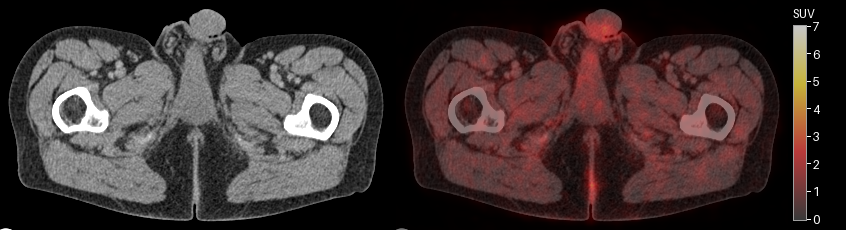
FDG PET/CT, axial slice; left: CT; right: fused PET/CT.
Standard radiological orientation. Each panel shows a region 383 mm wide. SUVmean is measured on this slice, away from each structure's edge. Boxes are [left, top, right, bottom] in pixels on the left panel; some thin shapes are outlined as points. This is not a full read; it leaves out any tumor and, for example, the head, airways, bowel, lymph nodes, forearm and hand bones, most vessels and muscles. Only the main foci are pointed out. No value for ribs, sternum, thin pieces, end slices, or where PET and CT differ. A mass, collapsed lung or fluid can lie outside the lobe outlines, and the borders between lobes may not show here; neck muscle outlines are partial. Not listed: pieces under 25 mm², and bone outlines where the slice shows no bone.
Upper thighs.
Left gluteus maximus [229, 149, 344, 200]: SUVmean 0.8. The right gluteus maximus is at [43, 143, 162, 200], SUVmean 0.8. The left femur is at [285, 94, 338, 139], SUVmean 0.8. Right femur [52, 86, 107, 132]: SUVmean 0.7.